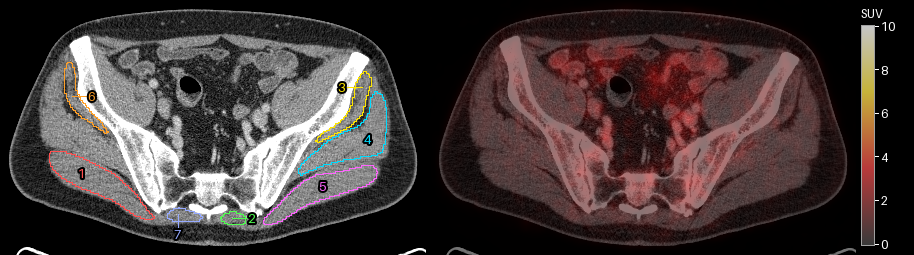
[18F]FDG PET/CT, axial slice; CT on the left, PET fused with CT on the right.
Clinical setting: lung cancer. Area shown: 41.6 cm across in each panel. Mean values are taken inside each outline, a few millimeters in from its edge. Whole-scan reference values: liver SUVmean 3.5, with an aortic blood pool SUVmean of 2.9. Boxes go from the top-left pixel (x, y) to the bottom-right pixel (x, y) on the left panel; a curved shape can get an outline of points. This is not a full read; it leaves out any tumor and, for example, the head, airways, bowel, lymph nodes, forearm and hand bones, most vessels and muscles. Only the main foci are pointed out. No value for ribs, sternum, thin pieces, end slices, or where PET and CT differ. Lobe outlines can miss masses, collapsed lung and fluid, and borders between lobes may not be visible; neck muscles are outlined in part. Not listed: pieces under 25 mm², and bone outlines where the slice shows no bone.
Pelvic level.
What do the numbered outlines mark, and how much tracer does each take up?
1: right gluteus maximus, SUVmean about 0.6
2: left deep back muscles, SUVmean about 0.7
3: left gluteus minimus, SUVmean about 0.9
4: left gluteus medius, SUVmean about 0.7
5: left gluteus maximus, SUVmean about 0.6
6: right gluteus minimus, SUVmean about 0.8
7: right deep back muscles, SUVmean about 0.9
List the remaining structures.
Left iliac artery: (263, 102) to (269, 110)
Right iliac artery: (149, 79) to (157, 87)
Left iliac vein: (252, 110) to (268, 126)
Right iliac vein: (157, 99) to (169, 116)
Right gluteus medius: (40, 91) to (122, 166); SUVmean about 0.8
Left iliopsoas: (272, 56) to (346, 126); SUVmean about 0.7
Right iliopsoas: (98, 59) to (154, 122); SUVmean about 0.9
Left ilium: outline (352, 53) (363, 54) (368, 61) (354, 82) (345, 115) (306, 145) (279, 195) (268, 207) (261, 206) (263, 162) (269, 153) (267, 140) (308, 119) (323, 106); SUVmean about 1.4
Right ilium: outline (83, 36) (89, 37) (100, 87) (109, 106) (151, 134) (148, 147) (157, 185) (156, 210) (144, 201) (136, 187) (115, 134) (78, 93) (80, 71) (70, 43); SUVmean about 1.3
Sacrum: (150, 139) to (266, 218); SUVmean about 1.3